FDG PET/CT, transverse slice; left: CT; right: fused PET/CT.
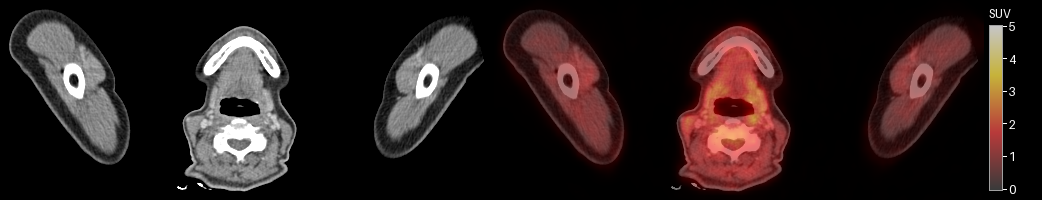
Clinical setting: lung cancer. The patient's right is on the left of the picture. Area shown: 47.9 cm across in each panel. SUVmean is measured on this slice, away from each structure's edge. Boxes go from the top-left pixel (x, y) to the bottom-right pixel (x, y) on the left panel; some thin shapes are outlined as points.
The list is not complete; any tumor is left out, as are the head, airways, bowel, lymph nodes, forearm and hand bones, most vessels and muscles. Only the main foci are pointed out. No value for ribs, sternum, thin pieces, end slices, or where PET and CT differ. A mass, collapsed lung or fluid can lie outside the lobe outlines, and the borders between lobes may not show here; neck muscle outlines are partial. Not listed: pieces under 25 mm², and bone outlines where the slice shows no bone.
Level of the middle cervical spine.
Left humerus (415, 63) to (438, 98): SUVmean 0.8. Right humerus, (64, 63) to (84, 98), SUVmean 0.8. The cervical vertebrae (parts of two levels) are at (233, 119) to (244, 122) and (214, 125) to (264, 159), SUVmean 2.0.